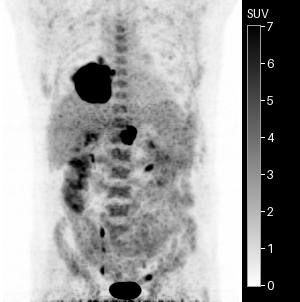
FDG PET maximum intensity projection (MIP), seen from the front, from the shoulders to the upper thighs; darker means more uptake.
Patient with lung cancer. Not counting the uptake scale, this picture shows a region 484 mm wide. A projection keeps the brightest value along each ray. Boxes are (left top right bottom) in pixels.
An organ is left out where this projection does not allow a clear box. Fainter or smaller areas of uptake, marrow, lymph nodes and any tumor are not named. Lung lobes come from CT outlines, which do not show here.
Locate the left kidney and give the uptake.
At (136 129 177 195); peak above SUV 7, the top of the scale.
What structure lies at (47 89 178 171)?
Liver, projected value about SUV 2.9.
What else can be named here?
Right kidney: (61 121 110 180); peak above SUV 7, the top of the scale
Urinary bladder: (108 278 141 301); peak above SUV 7, the top of the scale
An area of increased uptake lies over the spine, covering (108 117 137 145); peak above SUV 7, the top of the scale. An area of increased uptake lies in the chest, right of the midline, covering (69 55 120 105); peak above SUV 7, the top of the scale. A focus of increased uptake lies in the region below the hip bones, left of the midline, at (127 300 129 301); peak above SUV 7, the top of the scale.
Further increased uptake at (62 173 90 215), (142 272 153 281), (109 232 117 245), (142 239 153 251) and (99 226 105 239) (highest among them: peak above SUV 7, the top of the scale) lies outside the named organs, though on this projection it may overlap them. There is also increased uptake at (66 151 90 174) on this projection (peak above SUV 7, the top of the scale).